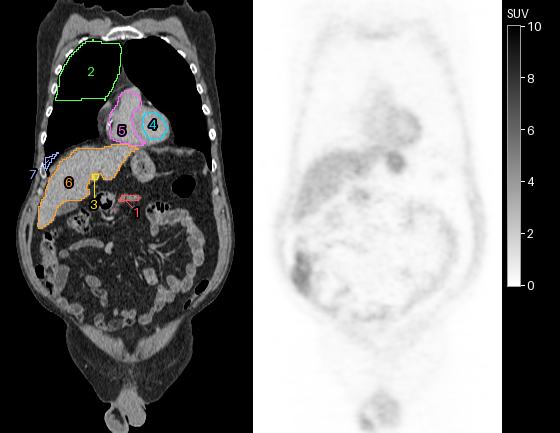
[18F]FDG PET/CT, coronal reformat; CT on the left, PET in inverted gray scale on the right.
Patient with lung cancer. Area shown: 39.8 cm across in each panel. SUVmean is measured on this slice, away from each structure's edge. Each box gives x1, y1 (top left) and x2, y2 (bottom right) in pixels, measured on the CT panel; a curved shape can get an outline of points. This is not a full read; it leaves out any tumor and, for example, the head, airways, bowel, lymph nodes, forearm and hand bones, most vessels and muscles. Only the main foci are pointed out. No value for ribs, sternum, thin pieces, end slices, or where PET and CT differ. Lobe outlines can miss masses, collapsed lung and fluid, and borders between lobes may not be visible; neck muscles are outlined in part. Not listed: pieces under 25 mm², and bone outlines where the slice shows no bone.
The plane lies in the front part of the trunk.
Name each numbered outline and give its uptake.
1: pancreas
2: upper lobe of the right lung, mean SUV 0.2
3: portal or splenic vein
4: left ventricle, mean SUV 1.7
5: right ventricle, mean SUV 1.3
6: liver, mean SUV 2.2
7: lower lobe of the right lung
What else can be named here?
Gallbladder: x1=56 y1=201 x2=76 y2=215; mean SUV 1.2
Lower lobe of the left lung: x1=175 y1=118 x2=210 y2=166; mean SUV 0.2
Middle lobe of the right lung: x1=45 y1=99 x2=103 y2=156; mean SUV 0.3
Upper lobe of the left lung: x1=123 y1=37 x2=202 y2=136; mean SUV 0.2
Stomach with its contents: x1=130 y1=150 x2=154 y2=181 and x1=104 y1=193 x2=114 y2=205; mean SUV 2.5
Heart muscle: x1=132 y1=105 x2=171 y2=143; mean SUV 1.8
Right atrium: x1=99 y1=105 x2=105 y2=111
Pulmonary artery: x1=129 y1=88 x2=139 y2=95
Sternum: x1=104 y1=26 x2=141 y2=40
Right ribs: x1=79 y1=37 x2=86 y2=44 and x1=66 y1=51 x2=72 y2=57 and x1=56 y1=66 x2=61 y2=74 and x1=52 y1=84 x2=56 y2=93 and x1=46 y1=107 x2=51 y2=117 and x1=40 y1=133 x2=45 y2=141 and x1=40 y1=163 x2=45 y2=175
Left ribs: x1=162 y1=37 x2=167 y2=42 and x1=177 y1=51 x2=183 y2=57 and x1=190 y1=64 x2=196 y2=74 and x1=197 y1=84 x2=201 y2=93 and x1=202 y1=105 x2=208 y2=115 and x1=209 y1=129 x2=214 y2=140 and x1=212 y1=159 x2=215 y2=170
There is also increased uptake at x1=41 y1=268 x2=53 y2=284 and x1=44 y1=257 x2=48 y2=263 (brightest of these: SUV up to 4.6 here), outside the named organs.